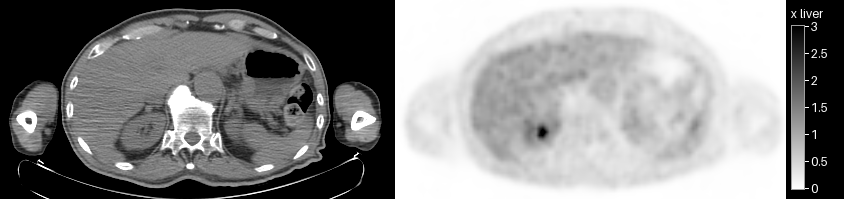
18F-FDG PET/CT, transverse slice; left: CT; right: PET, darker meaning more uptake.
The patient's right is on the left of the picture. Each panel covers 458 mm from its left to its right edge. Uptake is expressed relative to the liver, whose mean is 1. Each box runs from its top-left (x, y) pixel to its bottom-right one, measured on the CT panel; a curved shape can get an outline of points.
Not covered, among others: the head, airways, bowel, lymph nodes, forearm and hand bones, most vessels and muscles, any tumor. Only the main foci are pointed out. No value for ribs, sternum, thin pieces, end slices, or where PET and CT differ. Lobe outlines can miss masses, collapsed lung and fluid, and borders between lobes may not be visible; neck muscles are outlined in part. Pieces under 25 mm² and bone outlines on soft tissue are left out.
Abdomen.
On this slice:
- Left adrenal gland: (225, 100) to (233, 113)
- Right adrenal gland: (145, 105) to (158, 111)
- Left kidney: (226, 119) to (239, 139)
- Right kidney: (121, 112) to (164, 149); mean uptake 1.4 times the liver's
- Liver: (74, 32) to (247, 159); mean uptake on this slice 1.0 times the whole liver's mean
- Spleen: (241, 123) to (310, 163); mean uptake 0.8 times the liver's
- Stomach: (239, 46) to (301, 112); mean uptake 0.4 times the liver's
- Aorta: (194, 72) to (222, 100); mean uptake 0.9 times the liver's
- Left deep back muscles: (196, 156) to (247, 176); mean uptake 0.3 times the liver's
- Right deep back muscles: (140, 155) to (184, 175); mean uptake 0.4 times the liver's
- Left humerus: (351, 111) to (374, 130); mean uptake 0.2 times the liver's
- Right humerus: (17, 111) to (36, 132); mean uptake 0.2 times the liver's
- Vertebrae (parts of two levels): (170, 96) to (213, 155) and (187, 164) to (192, 168); mean uptake 0.6 times the liver's
- Right ribs: (89, 46) to (101, 57) and (70, 77) to (76, 88) and (67, 103) to (71, 117) and (162, 131) to (172, 147) and (78, 137) to (90, 153) and (116, 163) to (132, 169)
- Left ribs: (304, 55) to (314, 70) and (317, 94) to (322, 104) and (317, 115) to (322, 127) and (213, 133) to (222, 151) and (294, 146) to (307, 158) and (256, 165) to (272, 171)
Increased uptake in or close to the right kidney lies at (143, 126) to (152, 137); peak above 3 times the liver's mean, the top of the scale.